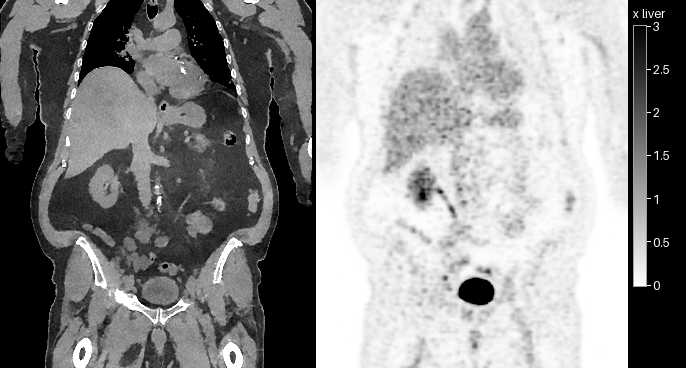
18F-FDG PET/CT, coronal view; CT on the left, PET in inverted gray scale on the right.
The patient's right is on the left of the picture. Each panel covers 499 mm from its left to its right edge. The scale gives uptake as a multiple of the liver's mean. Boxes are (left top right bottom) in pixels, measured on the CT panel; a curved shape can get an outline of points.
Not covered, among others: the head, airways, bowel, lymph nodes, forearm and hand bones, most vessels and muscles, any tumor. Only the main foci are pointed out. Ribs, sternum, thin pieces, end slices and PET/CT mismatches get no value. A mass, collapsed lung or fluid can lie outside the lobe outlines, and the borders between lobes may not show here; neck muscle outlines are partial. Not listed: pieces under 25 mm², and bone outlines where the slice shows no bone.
The plane lies in the middle of the trunk.
| Structure | Location | Uptake |
|---|---|---|
| urinary bladder | (142 277 178 304) | peak above 3 times the liver's mean, the top of the scale |
| right kidney | (89 164 118 207) | mean uptake 1.5 times the liver's |
| liver | (65 65 144 177) and (152 106 156 128) | mean uptake on this slice 1.0 times the whole liver's mean |
| right lower lobe | outline 98,58 108,58 124,65 132,65 132,70 131,72 126,72 125,69 117,64 98,64 89,69 79,82 82,63 | - |
| right middle lobe | (82 44 132 64) | mean uptake 0.3 times the liver's |
| left upper lobe | (174 0 234 87) | mean uptake 0.3 times the liver's |
| right upper lobe | (86 0 142 45) | mean uptake 0.2 times the liver's |
| pancreas | (188 133 210 150) | mean uptake 0.4 times the liver's |
| stomach | (165 101 206 127) | mean uptake 0.8 times the liver's |
| myocardium | outline 183,59 193,60 198,64 203,70 206,80 203,89 199,93 192,97 178,98 169,93 169,86 173,90 187,91 191,90 197,83 195,71 182,63 | mean uptake 1.0 times the liver's |
| left atrium | (145 53 179 85) | mean uptake 0.9 times the liver's |
| right atrium | (136 70 154 87) | mean uptake 0.8 times the liver's |
| left ventricle | (171 64 196 90) | mean uptake 1.0 times the liver's |
| aorta | (154 13 174 29) and (155 178 159 192) and (157 197 160 203) | mean uptake 1.0 times the liver's |
| left external iliac or femoral artery | (190 275 196 284) | - |
| right external iliac or femoral artery | (122 275 126 281) | - |
| left external iliac or femoral vein | (185 280 194 299) | mean uptake 0.8 times the liver's |
| right external iliac or femoral vein | (124 275 133 291) | - |
| inferior vena cava | (131 85 157 207) | mean uptake 0.8 times the liver's |
| portal and splenic vein | (184 135 190 142) | - |
| pulmonary artery | (143 29 179 49) | mean uptake 1.0 times the liver's |
| left gluteus medius | (230 254 248 288) | mean uptake 0.2 times the liver's |
| right gluteus medius | (63 257 79 288) | mean uptake 0.3 times the liver's |
| left gluteus minimus | (223 254 235 292) | mean uptake 0.2 times the liver's |
| right gluteus minimus | (80 249 91 284) | mean uptake 0.2 times the liver's |
| left iliopsoas | (196 242 224 322) | mean uptake 0.3 times the liver's |
| right iliopsoas | (93 248 121 289) and (89 303 106 327) | mean uptake 0.3 times the liver's |
| left ilium | outline 231,238 239,240 242,244 238,244 229,250 221,268 220,279 218,282 213,282 217,264 225,245 | mean uptake 0.6 times the liver's |
| left pubic bone | (160 299 186 323) | mean uptake 0.6 times the liver's |
| right acetabulum and pubic bone | outline 116,289 121,290 124,294 134,294 137,301 146,305 147,308 157,309 156,321 152,322 139,309 129,308 118,301 114,294 | mean uptake 0.7 times the liver's |
| right ilium | outline 79,237 83,237 92,249 104,278 104,287 95,283 93,265 89,255 76,242 | mean uptake 0.5 times the liver's |
| left femur | (222 340 242 367) | mean uptake 0.1 times the liver's |
| right femur | (72 337 90 367) | mean uptake 0.1 times the liver's |
| left humerus | (308 136 311 158) | - |
| left scapula | (244 0 257 2) | - |
| right scapula | (55 0 67 3) | - |
| right ribs | (96 5 104 12) and (88 23 92 29) and (82 41 86 49) and (77 59 81 67) and (75 73 78 80) and (71 89 75 98) and (66 109 70 118) and (65 136 68 145) and (62 160 64 165) | - |
| left ribs | (204 4 211 10) and (216 23 220 29) and (223 39 227 48) and (226 55 229 63) and (230 70 235 78) and (236 85 239 94) and (242 108 246 118) and (246 135 248 143) and (249 158 253 164) | - |
Increased uptake in or close to the right kidney lies at (98 178 107 183), (102 185 113 201) and (122 190 125 193); highest among them: peak above 3 times the liver's mean, the top of the scale.